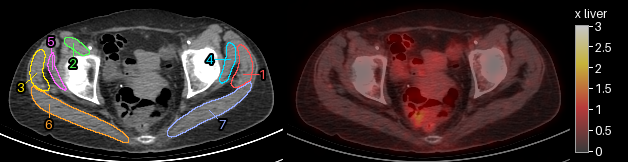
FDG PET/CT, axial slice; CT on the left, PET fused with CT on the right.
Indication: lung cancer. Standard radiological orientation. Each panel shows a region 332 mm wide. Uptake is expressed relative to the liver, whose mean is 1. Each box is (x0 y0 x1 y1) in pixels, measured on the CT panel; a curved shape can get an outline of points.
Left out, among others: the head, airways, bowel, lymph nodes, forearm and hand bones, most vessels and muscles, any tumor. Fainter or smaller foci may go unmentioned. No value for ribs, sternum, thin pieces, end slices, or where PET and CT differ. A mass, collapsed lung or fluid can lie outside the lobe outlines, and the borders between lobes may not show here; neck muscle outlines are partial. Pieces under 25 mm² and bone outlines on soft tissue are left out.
Pelvic level.
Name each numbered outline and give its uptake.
1: left gluteus medius, about 0.2 x liver
2: right iliopsoas muscle
3: right gluteus medius, about 0.3 x liver
4: left gluteus minimus, about 0.3 x liver
5: right gluteus minimus
6: right gluteus maximus, about 0.3 x liver
7: left gluteus maximus, about 0.3 x liver
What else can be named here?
Left external iliac or femoral artery: (187 38 191 44)
Right external iliac or femoral artery: (88 43 92 49)
Left external iliac or femoral vein: (182 43 187 50)
Right external iliac or femoral vein: (92 47 97 54)
Left iliopsoas muscle: (190 28 218 49); about 0.3 x liver
Left iliac bone and acetabulum: (182 48 219 97); about 0.4 x liver
Right iliac bone and acetabulum: (67 55 99 103); about 0.4 x liver
Coccyx or lowest sacrum: (137 135 153 142)
Left femur: (200 59 210 73)
Right femur: (64 63 86 85)